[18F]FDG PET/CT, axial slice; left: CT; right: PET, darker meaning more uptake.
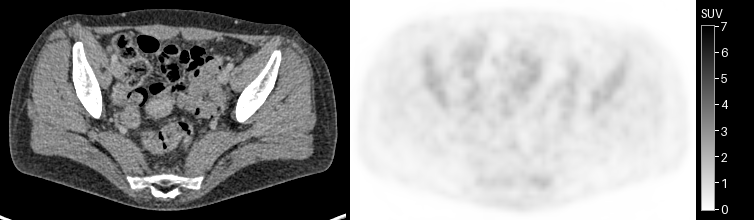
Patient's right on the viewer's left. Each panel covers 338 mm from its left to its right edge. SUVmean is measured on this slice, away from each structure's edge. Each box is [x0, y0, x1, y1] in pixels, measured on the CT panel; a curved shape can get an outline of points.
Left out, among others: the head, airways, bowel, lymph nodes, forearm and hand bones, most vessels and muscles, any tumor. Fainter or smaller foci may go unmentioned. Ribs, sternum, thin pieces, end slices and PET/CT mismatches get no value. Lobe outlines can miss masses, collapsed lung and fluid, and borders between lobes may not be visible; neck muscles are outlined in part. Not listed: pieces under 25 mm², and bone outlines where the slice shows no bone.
The slice passes through the pelvis.
| Structure | Location | Uptake |
|---|---|---|
| left external iliac artery | [226, 63, 233, 69] | - |
| right external iliac artery | [111, 53, 117, 62] | - |
| left external iliac vein | [218, 67, 230, 83] | - |
| right external iliac vein | [112, 63, 124, 77] | - |
| left gluteus maximus | outline 306,124 310,149 304,156 257,160 216,185 206,183 212,170 238,147 252,141 284,137 | SUVmean 0.5 |
| right gluteus maximus | outline 34,115 49,126 76,135 104,152 119,167 127,188 114,185 87,163 38,149 32,140 | SUVmean 0.5 |
| left gluteus medius | [251, 58, 310, 134] | SUVmean 0.7 |
| right gluteus medius | [31, 46, 87, 131] | SUVmean 0.7 |
| left gluteus minimus | outline 286,55 296,58 287,92 273,108 260,112 277,85 280,66 | SUVmean 0.7 |
| right gluteus minimus | [52, 41, 80, 108] | SUVmean 0.6 |
| left iliopsoas | [229, 40, 277, 88] | SUVmean 0.6 |
| right iliopsoas | [75, 29, 110, 83] | SUVmean 0.7 |
| left ilium | [237, 50, 281, 120] | SUVmean 1.5 |
| right ilium | [72, 43, 100, 117] | SUVmean 1.6 |
| sacrum | [128, 175, 202, 197] | SUVmean 1.1 |